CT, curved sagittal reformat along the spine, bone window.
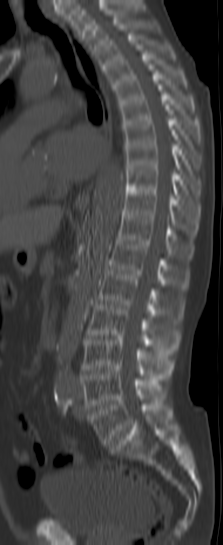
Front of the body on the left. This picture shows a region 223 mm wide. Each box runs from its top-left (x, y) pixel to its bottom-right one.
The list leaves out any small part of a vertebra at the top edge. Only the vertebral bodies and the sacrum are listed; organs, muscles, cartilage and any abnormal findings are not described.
[{"structure": "C7", "location": "(60, 0) to (78, 16) (cut by the top edge)"}, {"structure": "T1", "location": "(74, 15) to (93, 34)"}, {"structure": "T2", "location": "(87, 29) to (106, 46)"}, {"structure": "T3", "location": "(98, 45) to (120, 65)"}, {"structure": "T4", "location": "(108, 60) to (133, 84)"}, {"structure": "T5", "location": "(115, 83) to (142, 104)"}, {"structure": "T6", "location": "(121, 100) to (149, 124)"}, {"structure": "T7", "location": "(126, 123) to (155, 144)"}, {"structure": "T8", "location": "(127, 148) to (157, 164)"}, {"structure": "T9", "location": "(127, 170) to (157, 189)"}, {"structure": "T10", "location": "(124, 190) to (156, 214)"}, {"structure": "T11", "location": "(120, 220) to (153, 239)"}, {"structure": "T12", "location": "(109, 240) to (148, 271)"}, {"structure": "L1", "location": "(100, 275) to (136, 304)"}, {"structure": "L2", "location": "(88, 305) to (127, 339)"}, {"structure": "L3", "location": "(83, 340) to (121, 369)"}, {"structure": "L4", "location": "(81, 375) to (121, 404)"}, {"structure": "L5", "location": "(92, 405) to (128, 439)"}, {"structure": "sacrum and coccyx", "location": "(113, 420) to (201, 534)"}]